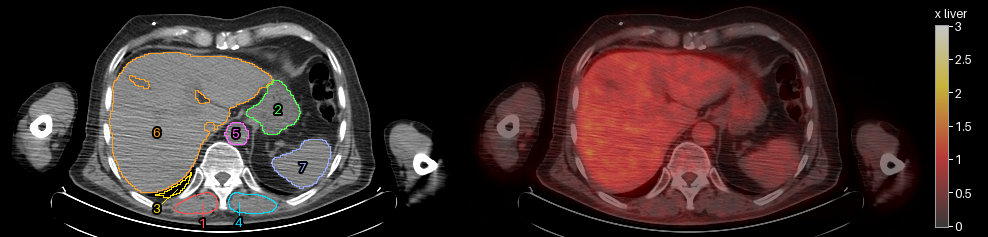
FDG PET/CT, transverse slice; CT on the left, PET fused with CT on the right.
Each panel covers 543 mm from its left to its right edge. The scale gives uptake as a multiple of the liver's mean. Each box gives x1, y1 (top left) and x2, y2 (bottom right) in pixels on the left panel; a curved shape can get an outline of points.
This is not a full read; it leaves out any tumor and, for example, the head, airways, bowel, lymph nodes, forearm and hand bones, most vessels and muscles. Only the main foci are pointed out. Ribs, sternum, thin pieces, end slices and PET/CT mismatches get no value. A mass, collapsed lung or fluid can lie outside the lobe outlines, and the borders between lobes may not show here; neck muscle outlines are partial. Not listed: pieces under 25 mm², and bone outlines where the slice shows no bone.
Lower chest and upper abdomen.
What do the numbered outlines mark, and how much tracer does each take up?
1: right deep back muscles, mean uptake 0.4 times the liver's
2: stomach, mean uptake 0.6 times the liver's
3: right lower lobe
4: left deep back muscles, mean uptake 0.3 times the liver's
5: aorta, mean uptake 0.8 times the liver's
6: liver, mean uptake on this slice 1.0 times the whole liver's mean
7: spleen, mean uptake 0.6 times the liver's
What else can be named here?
Gallbladder: x1=130 y1=76 x2=148 y2=87
Left lower lobe: x1=271 y1=189 x2=279 y2=193
Inferior vena cava: x1=205 y1=123 x2=213 y2=131
Left humerus: x1=414 y1=153 x2=436 y2=174; mean uptake 0.1 times the liver's
Right humerus: x1=30 y1=115 x2=52 y2=137; mean uptake 0.2 times the liver's
Sternum: x1=217 y1=36 x2=238 y2=48
Vertebrae (parts of two levels): x1=200 y1=142 x2=242 y2=188 and outline 231,185 235,186 226,196 224,201 225,208 222,208 220,198 211,187 225,188; mean uptake 0.6 times the liver's
Right ribs: x1=110 y1=48 x2=124 y2=70 and x1=106 y1=88 x2=110 y2=109 and x1=104 y1=124 x2=109 y2=142 and x1=108 y1=158 x2=118 y2=177 and outline 197,169 200,169 202,172 203,179 192,192 184,197 180,197 191,184 and x1=131 y1=192 x2=159 y2=208
Left ribs: x1=328 y1=51 x2=340 y2=72 and x1=339 y1=87 x2=344 y2=107 and x1=340 y1=121 x2=345 y2=139 and x1=328 y1=155 x2=340 y2=176 and x1=242 y1=168 x2=260 y2=191 and x1=286 y1=189 x2=316 y2=205